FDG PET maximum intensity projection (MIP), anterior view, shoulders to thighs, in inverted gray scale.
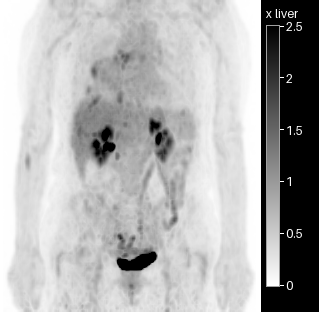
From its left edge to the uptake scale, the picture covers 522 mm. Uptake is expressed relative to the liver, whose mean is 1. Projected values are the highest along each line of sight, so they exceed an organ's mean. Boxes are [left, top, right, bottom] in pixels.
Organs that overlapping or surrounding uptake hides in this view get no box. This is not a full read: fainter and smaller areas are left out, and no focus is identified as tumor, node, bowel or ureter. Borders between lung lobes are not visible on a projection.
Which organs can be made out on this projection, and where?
The liver is at [70, 96, 162, 180], around 1.1 on the scale as projected. Spleen [151, 106, 195, 142]: around 0.8 on the scale as projected. Left kidney [143, 114, 175, 162]: peak above the display maximum of 2.5 x liver. Right kidney, [85, 121, 117, 167], peak above the display maximum of 2.5 x liver. Bladder, [116, 249, 158, 272], peak above the display maximum of 2.5 x liver.
A focus of increased uptake lies in the chest, near the midline, at [123, 54, 129, 62]; up to 1.6 x liver. There is a focus of increased uptake in the right lung field, in or next to the lower lobe of the right lung (up to 1.6 x liver), at [91, 66, 96, 75]. Focal uptake in the chest, right of the midline, at [88, 99, 98, 107]: up to 1.6 x liver.